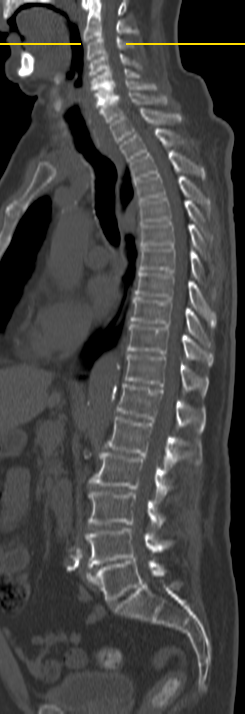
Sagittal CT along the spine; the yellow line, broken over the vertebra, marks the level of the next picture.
The line crosses the C3 vertebral body.
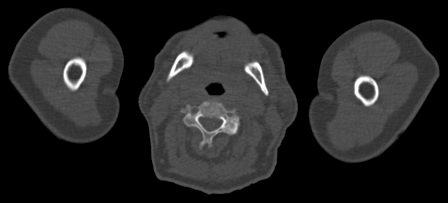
Axial CT, bone window.
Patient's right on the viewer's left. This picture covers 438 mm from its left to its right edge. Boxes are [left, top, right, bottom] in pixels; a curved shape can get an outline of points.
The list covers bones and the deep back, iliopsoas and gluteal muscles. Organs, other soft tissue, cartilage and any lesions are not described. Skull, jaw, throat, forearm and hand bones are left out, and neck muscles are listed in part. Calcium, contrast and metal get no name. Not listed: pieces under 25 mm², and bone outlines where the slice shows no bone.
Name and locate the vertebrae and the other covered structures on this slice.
C3: [180, 102, 239, 147]. Left humerus: [354, 75, 378, 106]. Right humerus: [63, 56, 86, 91].